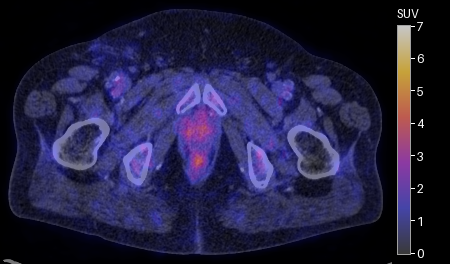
FDG PET/CT, axial slice; fused image.
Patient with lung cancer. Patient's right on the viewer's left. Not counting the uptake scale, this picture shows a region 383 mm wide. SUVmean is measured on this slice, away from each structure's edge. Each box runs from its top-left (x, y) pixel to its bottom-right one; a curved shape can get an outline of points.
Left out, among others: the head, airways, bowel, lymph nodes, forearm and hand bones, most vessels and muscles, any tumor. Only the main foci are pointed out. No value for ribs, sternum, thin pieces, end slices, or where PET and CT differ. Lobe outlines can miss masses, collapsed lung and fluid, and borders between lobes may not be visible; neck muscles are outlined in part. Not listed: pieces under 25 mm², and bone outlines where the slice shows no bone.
Pelvis.
On this slice:
Left gluteus maximus: (223, 179) to (359, 230); mean SUV 0.7
Right gluteus maximus: (35, 169) to (171, 230); mean SUV 0.7
Left iliopsoas muscle: (297, 103) to (316, 122); mean SUV 0.8
Right iliopsoas muscle: (84, 94) to (105, 115); mean SUV 1.0
Left ischium: (247, 142) to (272, 188); mean SUV 1.6
Left body of the pubic bone: (203, 83) to (226, 116); mean SUV 1.8
Right ischium: (123, 142) to (151, 185); mean SUV 1.6
Right body of the pubic bone: (177, 83) to (200, 113); mean SUV 1.7
Left femur: (287, 125) to (339, 178); mean SUV 0.5
Right femur: (53, 117) to (109, 169); mean SUV 0.6